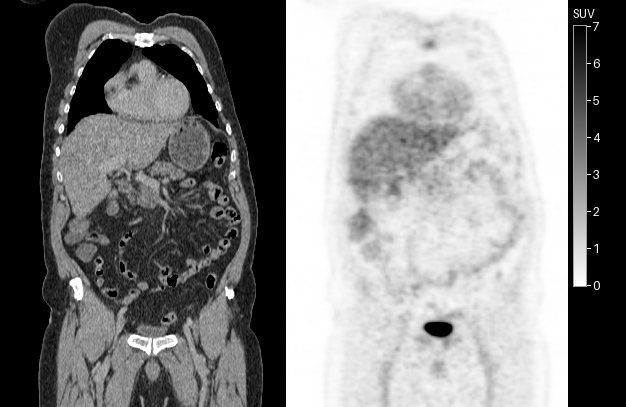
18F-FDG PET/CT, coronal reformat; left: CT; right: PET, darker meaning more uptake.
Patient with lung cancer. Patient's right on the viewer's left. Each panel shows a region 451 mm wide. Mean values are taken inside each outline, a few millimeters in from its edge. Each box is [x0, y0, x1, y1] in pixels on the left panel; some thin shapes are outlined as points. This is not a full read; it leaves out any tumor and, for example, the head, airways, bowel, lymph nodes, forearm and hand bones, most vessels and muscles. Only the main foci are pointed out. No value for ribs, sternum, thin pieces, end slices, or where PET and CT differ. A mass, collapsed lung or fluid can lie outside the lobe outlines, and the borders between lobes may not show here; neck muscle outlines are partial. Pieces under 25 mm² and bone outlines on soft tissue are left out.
The plane lies in the middle of the trunk.
| Structure | Location | Uptake |
|---|---|---|
| urinary bladder | [137, 324, 166, 337] | peak over SUV 7, where the scale ends |
| liver | [60, 114, 177, 217] | SUVmean about 3.0 |
| left lower lobe | [203, 116, 216, 127] | - |
| right lower lobe | [68, 124, 74, 130] | - |
| right middle lobe | [68, 75, 111, 125] | SUVmean about 0.5 |
| left upper lobe | outline 170,45 190,58 207,88 207,93 214,105 216,115 201,115 195,112 186,84 142,52 143,49 149,49 150,47 169,47 | SUVmean about 0.5 |
| right upper lobe | [79, 39, 130, 83] | SUVmean about 0.4 |
| pancreas | [128, 184, 155, 207] and [150, 161, 184, 179] | SUVmean about 1.6 |
| stomach | [168, 120, 209, 170] | SUVmean about 1.2 |
| myocardium | [145, 77, 189, 121] | SUVmean about 1.7 |
| right atrium | [104, 73, 128, 115] | SUVmean about 2.0 |
| left ventricle | [156, 83, 184, 115] | SUVmean about 2.1 |
| right ventricle | [128, 62, 156, 121] | SUVmean about 2.2 |
| left external iliac or femoral artery | [187, 317, 193, 327] | - |
| right iliac artery | [116, 308, 125, 316] | - |
| left external iliac or femoral vein | [183, 324, 195, 353] | - |
| right external iliac or femoral vein | [114, 317, 124, 340] | - |
| portal and splenic vein | [136, 176, 167, 188] and [100, 161, 124, 173] | SUVmean about 2.5 |
| left iliopsoas | [196, 294, 226, 357] | SUVmean about 0.9 |
| right iliopsoas | [81, 293, 113, 361] | SUVmean about 0.9 |
| left pubic bone | [153, 334, 175, 353] | SUVmean about 2.2 |
| left ilium | [226, 289, 233, 297] | - |
| right pubic bone | [128, 334, 150, 353] | SUVmean about 2.0 |
| right ilium | [70, 278, 81, 299] | SUVmean about 1.5 |
| sternum | [134, 32, 153, 46] | - |
| right ribs | [103, 34, 111, 38] and [89, 51, 94, 57] and [78, 68, 82, 76] and [70, 86, 75, 95] and [65, 105, 68, 112] and [59, 124, 62, 132] and [56, 148, 59, 157] and [57, 173, 62, 181] | - |
| left ribs | [181, 47, 190, 55] and [196, 64, 202, 72] and [208, 84, 211, 93] and [215, 101, 219, 110] and [226, 124, 230, 134] and [231, 152, 235, 160] | - |